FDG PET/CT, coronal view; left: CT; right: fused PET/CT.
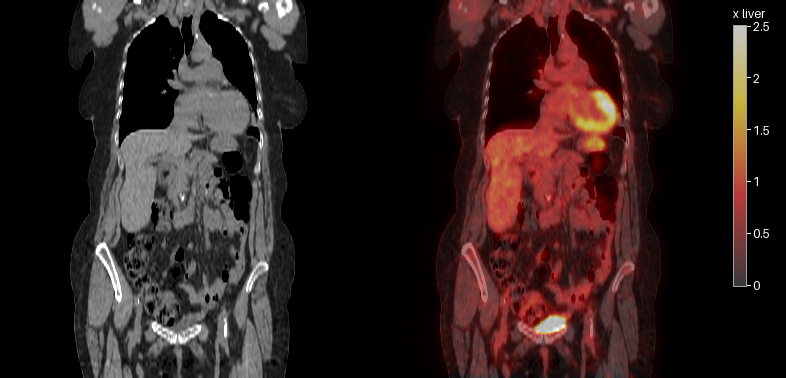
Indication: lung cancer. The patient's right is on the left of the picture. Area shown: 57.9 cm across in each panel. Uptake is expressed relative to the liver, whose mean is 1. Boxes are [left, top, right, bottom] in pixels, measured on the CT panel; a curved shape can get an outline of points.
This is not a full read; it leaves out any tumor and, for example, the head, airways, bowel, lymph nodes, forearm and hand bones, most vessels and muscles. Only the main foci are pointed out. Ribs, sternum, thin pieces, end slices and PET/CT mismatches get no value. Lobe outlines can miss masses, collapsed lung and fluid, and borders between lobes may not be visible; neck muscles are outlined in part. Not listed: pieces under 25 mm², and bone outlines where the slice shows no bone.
The plane lies in the middle of the trunk.
Bladder [172, 322, 195, 330]: peak above the display maximum of 2.5 x liver. Liver, [119, 128, 201, 230], mean uptake on this slice 1.0 times the whole liver's mean. Lower lobe of the left lung at [248, 128, 258, 136]. Lower lobe of the right lung [119, 103, 172, 143]: about 0.2 x liver. Middle lobe of the right lung [122, 84, 177, 108]: about 0.2 x liver. Upper lobe of the left lung, [199, 12, 255, 108], about 0.2 x liver. Upper lobe of the right lung [124, 16, 183, 93]: about 0.2 x liver. Pancreas outline 193,150 207,150 208,153 213,153 214,156 217,156 217,161 214,161 213,165 202,165 202,162 199,161 201,156 198,155 197,158 193,159 191,165 187,166 187,180 183,186 175,186 174,190 169,190 167,178 172,174 176,166 186,165 185,159 188,162 191,161: about 0.7 x liver. Stomach with its contents [211, 134, 237, 152]: about 1.3 x liver. Right lobe of the thyroid: [177, 6, 181, 15]. The heart muscle is at outline 217,91 239,91 246,100 249,109 249,121 247,127 241,130 240,133 219,133 218,130 211,130 210,127 204,124 204,116 213,125 217,125 218,128 239,128 243,124 245,118 244,109 238,97 231,96 230,93 224,93 221,96, peak above the display maximum of 2.5 x liver. Left atrium at [189, 87, 212, 111]. Right atrium, [174, 97, 196, 124], about 0.8 x liver. The left ventricle is at [205, 94, 244, 127], about 1.3 x liver. Aorta, [192, 44, 209, 58] and [180, 194, 184, 199], about 0.8 x liver. The left external iliac or femoral artery is at [222, 309, 228, 336]. Right external iliac or femoral artery: [134, 297, 138, 305]. The right femoral artery is at [128, 331, 131, 336]. Left external iliac or femoral vein: [217, 316, 223, 340]. The right external iliac or femoral vein is at [133, 303, 141, 336]. IVC [169, 116, 187, 133]: about 0.8 x liver. The portal or splenic vein is at [148, 153, 185, 165] and [188, 156, 200, 171]. The pulmonary artery is at [187, 59, 221, 80], about 0.8 x liver. Right gluteus medius [87, 269, 102, 318]: about 0.3 x liver. The left gluteus minimus is at [253, 281, 261, 293]. Right gluteus minimus, [100, 262, 112, 305], about 0.5 x liver. Left iliopsoas muscle, [235, 284, 247, 327], about 0.2 x liver. Right iliopsoas muscle [114, 266, 134, 327]: about 0.4 x liver. Left iliac bone outline 258,262 266,262 266,271 262,271 261,274 258,274 257,277 254,278 250,290 246,290 249,278 258,265: about 0.5 x liver. Left pubis [178, 325, 200, 343]: about 0.8 x liver. The right iliac bone is at outline 99,244 105,244 112,259 121,291 121,299 116,299 108,269 95,252, about 0.6 x liver. Right pubis [152, 322, 176, 343]: about 0.6 x liver. Right clavicle at [134, 0, 140, 2]. Left humerus: [276, 0, 291, 18]. Left scapula at [259, 3, 267, 11]. Right ribs: [145, 19, 154, 27] and [133, 31, 139, 36] and [125, 44, 129, 52] and [122, 62, 125, 71] and [120, 81, 123, 90] and [119, 97, 121, 105] and [117, 109, 120, 118] and [115, 131, 118, 143]. Left ribs: [218, 16, 227, 21] and [236, 28, 241, 33] and [250, 53, 253, 61] and [254, 75, 257, 80] and [256, 94, 260, 99] and [258, 109, 261, 118] and [259, 131, 262, 146].